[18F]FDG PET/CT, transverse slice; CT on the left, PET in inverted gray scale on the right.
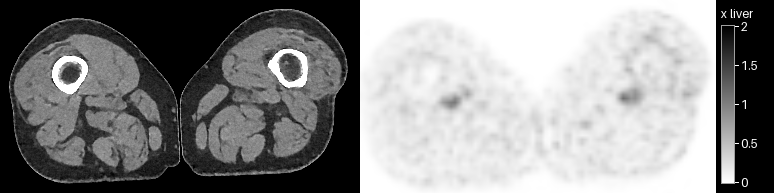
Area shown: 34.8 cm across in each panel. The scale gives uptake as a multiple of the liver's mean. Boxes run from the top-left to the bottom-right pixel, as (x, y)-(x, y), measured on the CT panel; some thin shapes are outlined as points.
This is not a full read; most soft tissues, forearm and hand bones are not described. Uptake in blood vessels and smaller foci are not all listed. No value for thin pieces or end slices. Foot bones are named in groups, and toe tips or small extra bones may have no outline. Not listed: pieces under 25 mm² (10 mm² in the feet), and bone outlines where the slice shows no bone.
Thigh level.
[{"structure": "left femur", "location": "(269, 48)-(308, 87)", "uptake": "mean uptake 0.2 times the liver's"}, {"structure": "right femur", "location": "(51, 54)-(88, 93)", "uptake": "mean uptake 0.1 times the liver's"}]